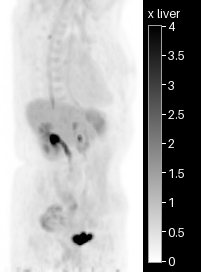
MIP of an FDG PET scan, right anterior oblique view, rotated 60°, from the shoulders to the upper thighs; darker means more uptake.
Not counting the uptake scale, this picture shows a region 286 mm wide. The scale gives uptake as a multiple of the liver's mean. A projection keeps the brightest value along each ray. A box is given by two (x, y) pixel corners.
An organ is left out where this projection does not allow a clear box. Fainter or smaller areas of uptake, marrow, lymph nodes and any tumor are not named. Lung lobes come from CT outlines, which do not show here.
From top to bottom:
- Heart: (63, 69)-(114, 110); peak uptake 0.8 times the liver's mean
- Liver: (23, 97)-(109, 162); projected value about 1.0 x the liver's mean
- Left kidney: (67, 119)-(93, 155); peak uptake 2.9 times the liver's mean
- Right kidney: (33, 119)-(69, 160); peak above 4 times the liver's mean, the top of the scale
- Urinary bladder: (69, 231)-(95, 247); peak above 4 times the liver's mean, the top of the scale